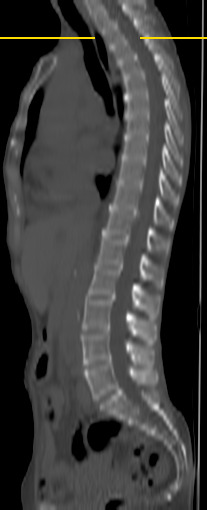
The yellow line on this side view shows where the following axial slice lies.
The line crosses the T3 vertebral body.
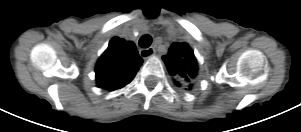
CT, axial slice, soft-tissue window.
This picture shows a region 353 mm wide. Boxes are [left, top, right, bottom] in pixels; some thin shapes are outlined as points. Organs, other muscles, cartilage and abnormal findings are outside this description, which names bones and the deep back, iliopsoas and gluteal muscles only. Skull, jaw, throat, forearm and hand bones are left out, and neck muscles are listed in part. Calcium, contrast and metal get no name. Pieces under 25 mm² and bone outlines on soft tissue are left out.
| Structure | Location |
|---|---|
| T3 | [141, 57, 163, 77] and [144, 91, 155, 108] |
| part of T4 | [125, 78, 146, 96] and [162, 92, 172, 101] and [153, 83, 162, 91] |
| left rib 1 | [194, 50, 202, 64] |
| left rib 2 | [199, 81, 206, 89] |
| left rib 3 | [178, 88, 193, 100] |
| left rib 4 | [163, 78, 181, 101] |
| right rib 1 | [98, 43, 107, 55] |
| right rib 2 | [89, 72, 94, 79] |
| right rib 3 | [93, 88, 100, 94] |
| right rib 4 | [107, 75, 138, 98] |
| left clavicle | [181, 21, 201, 40] |
| right clavicle | [102, 17, 126, 32] |
| left humerus | [236, 50, 268, 85] |
| right humerus | [31, 43, 58, 72] |
| left scapula | [215, 64, 246, 86] and [238, 95, 256, 107] |
| right scapula | [43, 61, 78, 78] and [48, 84, 61, 108] |
| left paraspinal muscles | [151, 95, 171, 109] |
| right paraspinal muscles | [121, 94, 143, 108] |